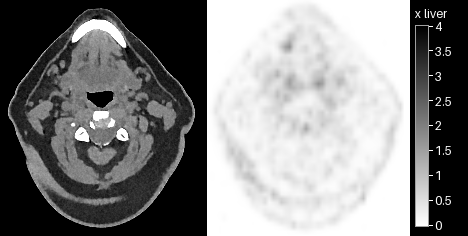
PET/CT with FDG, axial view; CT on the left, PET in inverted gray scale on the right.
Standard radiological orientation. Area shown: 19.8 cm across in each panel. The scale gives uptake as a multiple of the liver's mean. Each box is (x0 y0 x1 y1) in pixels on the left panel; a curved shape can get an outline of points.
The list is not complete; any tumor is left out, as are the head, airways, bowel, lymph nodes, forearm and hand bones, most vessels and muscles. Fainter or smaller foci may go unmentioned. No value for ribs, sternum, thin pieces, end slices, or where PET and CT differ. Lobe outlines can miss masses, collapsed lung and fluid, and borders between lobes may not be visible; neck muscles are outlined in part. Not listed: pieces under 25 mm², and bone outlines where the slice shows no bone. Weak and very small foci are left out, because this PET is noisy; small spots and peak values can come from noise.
Level of the upper cervical spine.
Anatomy and uptake:
- Cervical vertebrae (parts of two levels): (95 111 105 116) and (89 119 97 127) and (104 119 117 127) and (75 128 86 139) and (116 128 126 139) and (81 136 88 141) and (92 140 111 147)